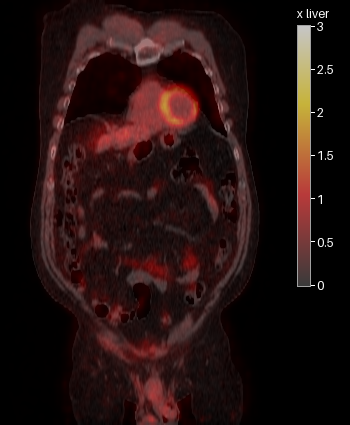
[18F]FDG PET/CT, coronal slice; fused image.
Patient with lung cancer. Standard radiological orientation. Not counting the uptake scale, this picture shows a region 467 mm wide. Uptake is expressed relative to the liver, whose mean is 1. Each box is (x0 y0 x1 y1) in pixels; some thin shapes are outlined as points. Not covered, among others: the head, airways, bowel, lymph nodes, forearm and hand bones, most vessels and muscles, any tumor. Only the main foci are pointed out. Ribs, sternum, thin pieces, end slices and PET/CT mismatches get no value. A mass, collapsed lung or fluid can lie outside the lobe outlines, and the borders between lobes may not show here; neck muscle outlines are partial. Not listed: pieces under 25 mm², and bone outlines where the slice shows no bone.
The plane lies in the front part of the trunk.
[{"structure": "liver", "location": "(97 125 155 152)", "uptake": "mean uptake on this slice 0.8 times the whole liver's mean"}, {"structure": "right middle lobe", "location": "(66 81 137 121)", "uptake": "mean uptake 0.1 times the liver's"}, {"structure": "left upper lobe", "location": "outline 175,53 178,53 179,56 186,53 191,59 197,59 200,62 200,68 203,69 204,74 212,84 213,99 226,133 222,133 221,130 216,130 213,127 206,112 198,105 198,100 195,99 190,90 187,90 186,86 181,86 172,77 167,77 166,74 160,74 158,71 157,66 160,65 160,62 170,59", "uptake": "mean uptake 0.2 times the liver's"}, {"structure": "right upper lobe", "location": "(78 53 139 83)", "uptake": "mean uptake 0.2 times the liver's"}, {"structure": "stomach", "location": "(127 137 153 161) and (160 131 180 149)", "uptake": "mean uptake 0.4 times the liver's"}, {"structure": "myocardium", "location": "(160 91 197 127)"}, {"structure": "left ventricle", "location": "(168 97 191 124)", "uptake": "mean uptake 0.8 times the liver's"}, {"structure": "right ventricle", "location": "(128 81 167 127)", "uptake": "mean uptake 0.7 times the liver's"}, {"structure": "sternum", "location": "(135 37 162 65)"}, {"structure": "right ribs", "location": "(89 53 96 58) and (77 66 82 74) and (70 81 74 90) and (64 100 69 105) and (57 119 63 127) and (51 147 55 158)"}, {"structure": "left ribs", "location": "(195 53 200 58) and (206 69 210 77) and (214 84 218 93) and (217 103 221 111) and (225 122 229 133) and (234 150 238 158)"}]